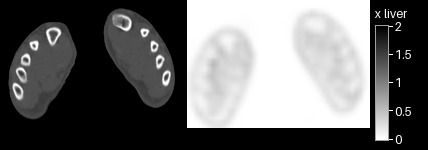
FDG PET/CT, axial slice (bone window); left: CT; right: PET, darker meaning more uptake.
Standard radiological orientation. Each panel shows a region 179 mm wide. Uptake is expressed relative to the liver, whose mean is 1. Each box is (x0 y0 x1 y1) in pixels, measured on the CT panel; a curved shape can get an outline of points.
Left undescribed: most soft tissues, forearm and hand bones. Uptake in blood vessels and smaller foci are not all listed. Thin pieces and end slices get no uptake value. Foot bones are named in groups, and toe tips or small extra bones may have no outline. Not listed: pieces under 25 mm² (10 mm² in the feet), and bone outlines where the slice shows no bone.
Ankle or foot level.
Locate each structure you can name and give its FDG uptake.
The left metatarsal bones are at (150 39 170 87) and (112 13 131 32) and (140 27 148 38), mean uptake 0.2 times the liver's. Right metatarsal bones outline 32,40 38,41 38,48 29,52 27,82 23,85 23,99 19,101 12,84 16,79 15,71 21,56 30,51 29,43 and (46 26 61 47): mean uptake 0.3 times the liver's.